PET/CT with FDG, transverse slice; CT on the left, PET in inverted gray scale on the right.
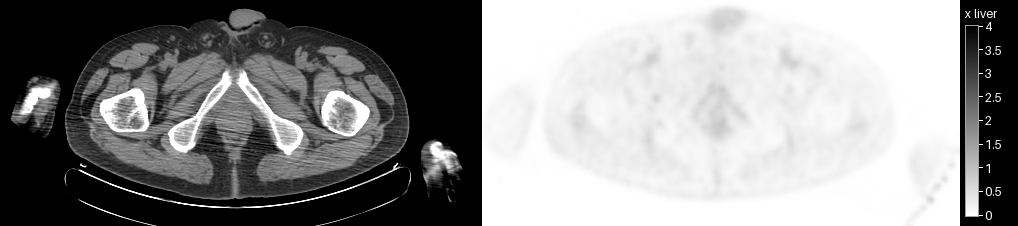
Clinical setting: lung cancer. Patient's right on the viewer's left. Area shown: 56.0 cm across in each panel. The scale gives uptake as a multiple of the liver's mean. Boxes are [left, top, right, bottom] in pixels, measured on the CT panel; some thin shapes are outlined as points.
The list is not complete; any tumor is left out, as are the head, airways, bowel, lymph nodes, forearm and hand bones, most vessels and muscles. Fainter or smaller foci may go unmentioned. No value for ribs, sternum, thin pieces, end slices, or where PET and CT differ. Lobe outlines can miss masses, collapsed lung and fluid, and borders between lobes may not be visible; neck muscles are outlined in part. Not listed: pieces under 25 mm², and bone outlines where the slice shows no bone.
Pelvis.
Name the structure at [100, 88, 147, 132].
Right femur, mean uptake 0.2 times the liver's.
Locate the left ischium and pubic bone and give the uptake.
Outline 240,70 245,73 272,113 300,128 300,142 289,154 276,144 270,125 237,83; mean uptake 0.1 times the liver's.
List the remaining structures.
Right ischium and pubic bone: outline 225,72 230,76 230,83 201,118 194,134 194,145 185,152 175,149 170,142 169,131 198,112; mean uptake 0.2 times the liver's
Left femur: [322, 90, 369, 136]; mean uptake 0.1 times the liver's
Right iliopsoas: [137, 72, 155, 94]; mean uptake 0.3 times the liver's
Left gluteus maximus: [259, 138, 370, 181]; mean uptake 0.2 times the liver's
Left iliopsoas: [317, 71, 338, 92]; mean uptake 0.3 times the liver's
Right gluteus maximus: [95, 132, 211, 182]; mean uptake 0.3 times the liver's